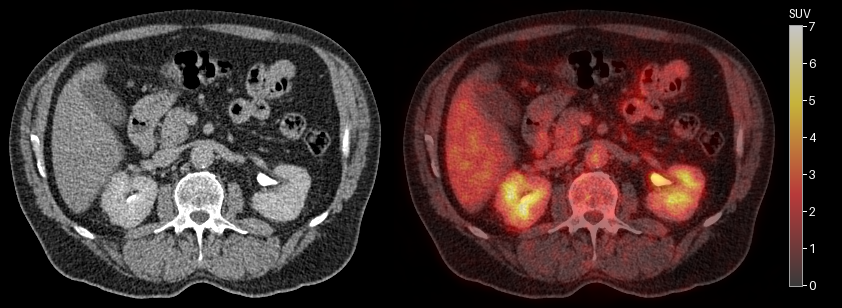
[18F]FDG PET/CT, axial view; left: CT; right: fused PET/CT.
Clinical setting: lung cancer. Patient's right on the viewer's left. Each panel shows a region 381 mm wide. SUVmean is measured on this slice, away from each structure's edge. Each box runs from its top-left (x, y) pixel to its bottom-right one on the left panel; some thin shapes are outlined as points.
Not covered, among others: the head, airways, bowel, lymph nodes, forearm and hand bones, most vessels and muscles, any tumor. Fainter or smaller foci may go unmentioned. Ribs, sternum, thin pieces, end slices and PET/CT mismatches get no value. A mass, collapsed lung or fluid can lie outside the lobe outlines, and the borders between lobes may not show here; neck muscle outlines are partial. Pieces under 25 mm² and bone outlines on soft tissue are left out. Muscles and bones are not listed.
Abdominal level.
Outlined structures:
Gallbladder: (81, 80) to (125, 124); SUVmean about 1.0, below the liver
Left kidney: (252, 165) to (310, 221); SUVmean about 3.5, above the liver
Right kidney: (101, 171) to (157, 227); SUVmean about 3.9, above the liver
Liver: (52, 63) to (123, 212); SUVmean about 2.4
Pancreas: (160, 106) to (188, 145); SUVmean about 1.9, below the liver
Stomach: (138, 89) to (177, 113); SUVmean about 1.1, below the liver
Aorta: (190, 143) to (214, 167); SUVmean about 2.6, similar to the liver
Inferior vena cava: (154, 146) to (179, 165); SUVmean about 2.3, similar to the liver
On PET there is increased uptake at (256, 174) to (270, 183), (273, 191) to (293, 204) and (284, 172) to (302, 186), in or next to the left kidney (highest among them: peak SUV 5.4 in this picture). Increased uptake in or close to the right kidney lies at (109, 181) to (147, 218) and (125, 176) to (128, 182); highest among them: peak SUV 6.2 in this picture.